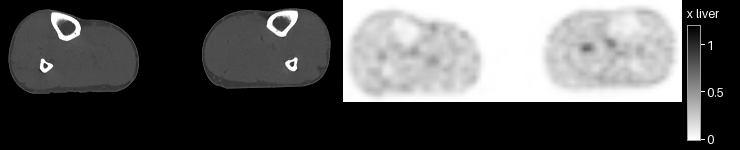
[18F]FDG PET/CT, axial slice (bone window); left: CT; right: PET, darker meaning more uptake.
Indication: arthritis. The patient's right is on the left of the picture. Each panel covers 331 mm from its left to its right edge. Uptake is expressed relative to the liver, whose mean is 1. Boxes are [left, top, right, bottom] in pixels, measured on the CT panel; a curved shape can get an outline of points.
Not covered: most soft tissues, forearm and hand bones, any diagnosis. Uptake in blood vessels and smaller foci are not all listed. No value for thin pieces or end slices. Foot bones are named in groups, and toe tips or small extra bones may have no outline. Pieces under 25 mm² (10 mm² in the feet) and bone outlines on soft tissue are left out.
The slice passes through the lower legs.
| Structure | Location | Uptake |
|---|---|---|
| left fibula | [286, 57, 299, 71] | - |
| right fibula | [38, 58, 53, 72] | - |
| left tibia | [266, 9, 299, 37] | mean uptake 0.1 times the liver's |
| right tibia | [51, 10, 80, 40] | mean uptake 0.1 times the liver's |